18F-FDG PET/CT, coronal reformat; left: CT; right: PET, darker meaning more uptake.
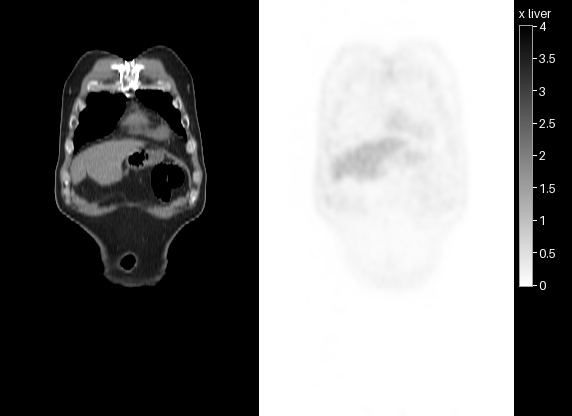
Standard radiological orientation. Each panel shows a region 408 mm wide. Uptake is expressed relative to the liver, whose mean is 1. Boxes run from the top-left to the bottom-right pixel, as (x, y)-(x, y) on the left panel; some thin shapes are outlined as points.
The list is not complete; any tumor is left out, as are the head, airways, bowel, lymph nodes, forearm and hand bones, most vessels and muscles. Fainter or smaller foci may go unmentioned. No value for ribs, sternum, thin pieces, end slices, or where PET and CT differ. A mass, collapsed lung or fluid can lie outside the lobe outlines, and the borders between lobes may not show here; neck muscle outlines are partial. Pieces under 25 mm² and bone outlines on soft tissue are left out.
The plane lies in the front part of the trunk.
Structures:
Liver: (70, 141)-(143, 184); here 0.9 times the whole liver's mean
Right middle lobe: (73, 97)-(124, 149); mean uptake 0.2 times the liver's
Left upper lobe: outline (136, 91) (161, 91) (162, 94) (169, 94) (171, 105) (178, 109) (179, 121) (185, 137) (183, 133) (174, 130) (165, 116) (160, 115) (159, 109) (155, 105) (149, 105) (148, 102) (140, 99); mean uptake 0.2 times the liver's
Right upper lobe: (88, 94)-(123, 102)
Stomach: (125, 150)-(164, 168); mean uptake 0.5 times the liver's
Myocardium: (163, 128)-(168, 133)
Right ventricle: (126, 109)-(162, 140)
Sternum: (119, 63)-(140, 93)
Left rib: (184, 119)-(188, 124)